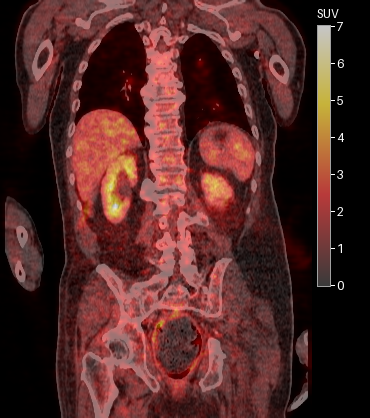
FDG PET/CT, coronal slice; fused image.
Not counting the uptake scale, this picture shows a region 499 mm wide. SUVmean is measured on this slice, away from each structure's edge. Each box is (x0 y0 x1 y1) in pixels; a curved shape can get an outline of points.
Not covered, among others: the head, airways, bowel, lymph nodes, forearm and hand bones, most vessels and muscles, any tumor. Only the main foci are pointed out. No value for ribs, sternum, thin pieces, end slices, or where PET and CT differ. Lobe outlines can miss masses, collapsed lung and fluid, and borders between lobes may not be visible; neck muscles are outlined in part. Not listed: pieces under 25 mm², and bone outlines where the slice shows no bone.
The plane lies in the back part of the trunk.
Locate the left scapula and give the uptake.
Outline 194,0 205,6 221,6 230,0 243,0 238,5 225,6 219,11 222,18 227,22 229,31 239,32 238,38 230,40 227,24 210,10 199,8 195,5; SUVmean 1.4.
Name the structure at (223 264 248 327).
Left gluteus medius, SUVmean 0.9.
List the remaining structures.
Right lower lobe: (75 43 145 141); SUVmean 0.7
Spleen: (199 126 253 181); SUVmean 2.5
Right humerus: (32 39 51 80); SUVmean 0.8
Right gluteus medius: (77 276 106 353); SUVmean 1.4
Left lower lobe: (181 41 250 138); SUVmean 0.7
Right scapula: outline 96,0 120,0 127,5 124,8 111,8 110,10 97,12 90,19 87,29 77,25 76,19 87,21 91,13 102,6; SUVmean 0.9
Left hip bone: (199 337 225 391); SUVmean 1.1
Vertebrae (parts of 16 levels): (162 4 165 12) and (160 17 165 23) and (141 21 170 36) and (180 22 182 27) and (151 37 157 53) and (164 37 176 44) and (147 52 172 68) and (146 69 176 85) and (143 84 182 98) and (144 99 182 115) and (144 116 180 136) and (148 133 182 151) and (149 150 185 170) and (148 171 184 190) and (150 193 182 213) and (178 212 207 233) and (159 216 165 228) and (177 231 191 260) and (157 232 173 252) and (180 247 194 271) and (147 249 173 269); SUVmean 2.2
Left gluteus maximus: (247 300 278 417); SUVmean 0.9
Left ilium: (205 257 231 316); SUVmean 1.6
Right psoas: (138 204 153 245); SUVmean 1.7
Left deep back muscles: (166 6 184 31) and (200 244 208 248); SUVmean 1.1
Right ribs: outline 126,13 132,15 132,18 118,21 114,25 106,27 108,22 112,21 116,17 119,17 120,15 125,15 and (135 24 142 31) and (143 36 148 44) and (88 41 99 53) and (146 47 150 57) and (79 62 86 72) and (73 81 81 91) and (72 99 79 111) and (68 124 74 136) and (66 146 70 156) and (69 174 73 183) and (77 201 81 209)
Sacrum: (136 270 206 316); SUVmean 1.6
Right deep back muscles: (141 2 160 27); SUVmean 1.0
Right gluteus minimus: outline 110,298 114,300 118,309 117,323 103,334 100,344 96,348 88,351 90,343 108,320; SUVmean 1.7
Left humerus: (269 54 288 83); SUVmean 1.0
Left psoas: (190 187 201 209)
Right upper lobe: (88 22 142 65); SUVmean 0.7
Right kidney: (100 154 135 224); SUVmean 4.0
Right ilium, acetabulum and ischium: outline 97,264 105,264 111,270 119,279 121,290 126,294 131,291 130,289 135,283 135,291 139,296 145,315 140,321 145,366 148,372 156,379 158,384 157,391 152,391 133,368 130,366 126,368 121,365 120,362 126,355 124,347 120,342 108,340 104,336 108,330 117,325 120,309 115,294 108,288 105,279 97,273; SUVmean 1.5
Left upper lobe: (185 34 209 46)
Liver: (72 109 140 201); SUVmean 2.8
Left ribs: outline 188,24 193,24 194,26 196,26 196,27 198,28 199,30 201,30 202,32 212,32 213,34 217,34 217,35 219,36 221,39 222,39 224,43 224,46 223,46 220,42 218,42 215,38 212,38 211,36 207,35 206,33 202,33 201,31 197,31 196,33 195,33 194,31 189,31 188,29 and (178 36 187 42) and (171 47 177 57) and (222 52 232 63) and (232 69 241 80) and (238 84 246 96) and (244 105 251 117) and (252 126 258 138) and (256 152 260 164) and (251 180 255 192) and (247 208 249 213)
Right iliacus: (118 272 130 284)
Right femur: (81 339 126 417); SUVmean 1.2
Left kidney: (200 172 231 207); SUVmean 3.5
On PET there is increased uptake at (205 178 207 181) and (211 180 217 188), in or next to the left kidney (brightest of these: peak SUV 4.5 in this picture). On PET there is increased uptake at (105 174 115 192), (107 195 121 216) and (124 159 132 175), in or next to the right kidney (highest among them: peak above SUV 7, the top of the scale).